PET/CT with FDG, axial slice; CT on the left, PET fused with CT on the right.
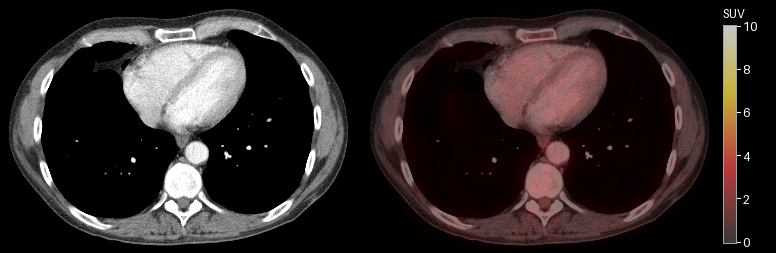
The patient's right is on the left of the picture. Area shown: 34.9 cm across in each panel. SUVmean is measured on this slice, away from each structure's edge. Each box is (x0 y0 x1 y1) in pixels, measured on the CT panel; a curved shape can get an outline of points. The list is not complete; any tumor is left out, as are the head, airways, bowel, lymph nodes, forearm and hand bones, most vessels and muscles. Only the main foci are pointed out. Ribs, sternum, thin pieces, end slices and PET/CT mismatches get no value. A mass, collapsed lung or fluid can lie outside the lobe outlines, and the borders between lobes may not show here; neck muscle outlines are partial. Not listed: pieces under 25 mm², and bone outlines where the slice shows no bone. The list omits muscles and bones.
The slice passes through the chest.
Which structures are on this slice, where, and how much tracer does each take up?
Anatomy and uptake:
- Left lower lobe: (200 66 313 213); SUVmean 0.3
- Right lower lobe: (42 58 176 217); SUVmean 0.3
- Right middle lobe: (73 41 130 63)
- Left upper lobe: (230 31 296 100); SUVmean 0.3
- Myocardium: outline 226,46 238,47 249,60 249,85 229,116 216,122 205,122 203,118 221,109 237,90 239,60 233,54 222,54 176,99 173,89 197,61; SUVmean 1.1
- Left atrium: (166 101 202 127); SUVmean 1.4
- Right atrium: (122 68 170 127); SUVmean 1.2
- Left ventricle: (177 54 239 117); SUVmean 1.5
- Right ventricle: (140 41 221 93); SUVmean 1.4
- Aorta: (185 141 209 163); SUVmean 1.5